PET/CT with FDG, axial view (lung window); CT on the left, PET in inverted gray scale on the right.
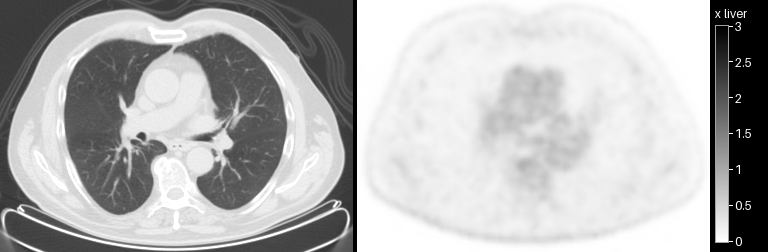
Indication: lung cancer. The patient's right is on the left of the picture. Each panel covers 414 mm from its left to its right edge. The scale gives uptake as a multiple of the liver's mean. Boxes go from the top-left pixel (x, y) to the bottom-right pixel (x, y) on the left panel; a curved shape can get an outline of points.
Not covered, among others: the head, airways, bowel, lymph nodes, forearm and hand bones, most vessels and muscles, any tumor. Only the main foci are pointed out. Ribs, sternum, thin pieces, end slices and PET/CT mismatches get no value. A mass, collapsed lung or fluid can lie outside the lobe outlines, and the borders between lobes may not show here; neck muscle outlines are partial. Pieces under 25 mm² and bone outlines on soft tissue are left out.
The slice passes through the chest.
Anatomy and uptake:
Left lower lobe: (197, 130) to (286, 210) and (212, 149) to (216, 156); mean uptake 0.2 times the liver's
Right lower lobe: (68, 135) to (166, 214); mean uptake 0.2 times the liver's
Right middle lobe: (77, 111) to (124, 137)
Left upper lobe: (174, 33) to (286, 141); mean uptake 0.2 times the liver's
Right upper lobe: (64, 39) to (172, 142); mean uptake 0.1 times the liver's
Aorta: (144, 69) to (178, 101) and (187, 147) to (213, 174); mean uptake 0.7 times the liver's
Pulmonary artery: (128, 73) to (202, 132) and (220, 136) to (231, 148); mean uptake 0.7 times the liver's
Left deep back muscles: (181, 209) to (210, 224); mean uptake 0.2 times the liver's
Right deep back muscles: (142, 209) to (171, 227); mean uptake 0.2 times the liver's
Left scapula: outline (315, 154) (317, 155) (317, 159) (314, 164) (305, 170) (294, 184) (282, 191) (276, 191) (281, 186) (293, 182) (301, 172) (305, 161)
Right scapula: outline (35, 152) (38, 152) (42, 156) (48, 170) (66, 189) (59, 187) (42, 168) (36, 160)
Sternum: (151, 29) to (185, 42)
Vertebrae (parts of two levels): (147, 158) to (203, 215) and (174, 211) to (178, 228); mean uptake 0.6 times the liver's
Right ribs: (68, 51) to (84, 68) and (59, 86) to (64, 104) and (57, 120) to (64, 138) and (66, 161) to (88, 202)
Left ribs: (265, 59) to (284, 86) and (286, 104) to (293, 120) and (284, 136) to (293, 157) and outline (270, 182) (274, 182) (274, 185) (267, 195) (252, 210) (243, 213) (251, 206) (251, 202) and (190, 184) to (195, 194)